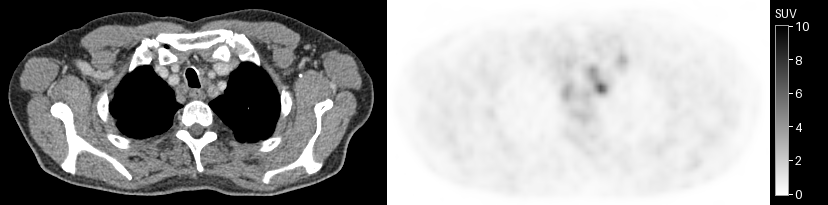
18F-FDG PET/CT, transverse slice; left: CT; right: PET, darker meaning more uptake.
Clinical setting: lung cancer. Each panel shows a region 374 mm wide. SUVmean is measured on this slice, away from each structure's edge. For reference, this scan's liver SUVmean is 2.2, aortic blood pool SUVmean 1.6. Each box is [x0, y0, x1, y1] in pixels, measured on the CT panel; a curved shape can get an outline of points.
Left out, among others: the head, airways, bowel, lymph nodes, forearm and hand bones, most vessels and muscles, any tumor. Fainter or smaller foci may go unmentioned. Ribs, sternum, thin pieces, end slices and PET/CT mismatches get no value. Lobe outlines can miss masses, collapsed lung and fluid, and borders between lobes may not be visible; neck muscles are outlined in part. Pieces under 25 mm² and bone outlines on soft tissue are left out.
The slice passes through the chest.
Outlined structures:
- Left upper lobe: [210, 63, 278, 141]; SUVmean 0.5, well below the liver
- Right upper lobe: [110, 66, 178, 138]; SUVmean 0.4, well below the liver
- Left deep back muscles: [202, 145, 231, 168]; SUVmean 0.8
- Right deep back muscles: [158, 142, 191, 168]; SUVmean 0.6
- Left clavicle: [213, 45, 229, 60]
- Right clavicle: [158, 47, 176, 64]
- Left scapula: outline 328,99 332,105 321,116 320,131 312,147 313,159 320,167 310,173 299,166 278,172 266,180 268,171 287,166 300,156 316,131 315,106; SUVmean 1.0
- Right scapula: outline 58,102 65,103 71,110 76,132 117,161 129,178 104,158 88,151 77,155 74,172 63,168 68,153 65,126 51,113 52,106; SUVmean 0.8
- Sternum: [162, 30, 224, 49]
- Vertebra: [182, 101, 212, 126] and outline 180,131 185,131 196,140 205,134 206,136 215,134 216,138 199,150 201,170 197,169 191,148 182,139 177,138 176,134; SUVmean 1.8
- Right ribs: [129, 39, 152, 70] and [98, 95, 107, 121] and [108, 135, 128, 147]
- Left ribs: [236, 35, 258, 65] and [281, 91, 291, 116] and [261, 139, 280, 150]
Focal uptake in the chest, near the midline, next to the left upper lobe, at [202, 67, 220, 94]: peak SUV 6.6 in this picture. Focal uptake in the chest, right of the midline, next to the right upper lobe, at [177, 86, 182, 97]: peak SUV 3.4 in this picture.